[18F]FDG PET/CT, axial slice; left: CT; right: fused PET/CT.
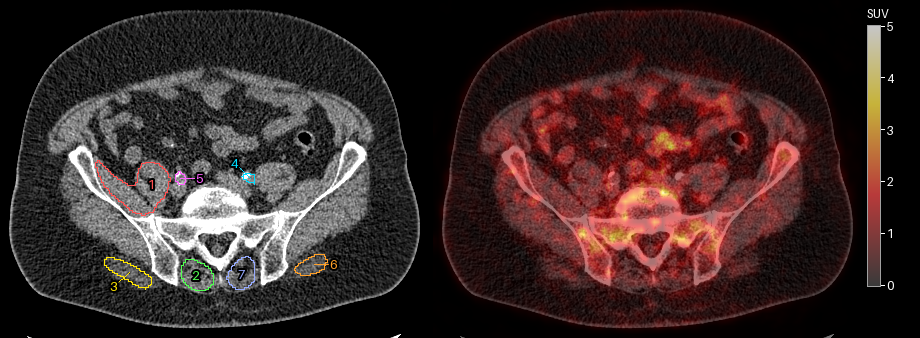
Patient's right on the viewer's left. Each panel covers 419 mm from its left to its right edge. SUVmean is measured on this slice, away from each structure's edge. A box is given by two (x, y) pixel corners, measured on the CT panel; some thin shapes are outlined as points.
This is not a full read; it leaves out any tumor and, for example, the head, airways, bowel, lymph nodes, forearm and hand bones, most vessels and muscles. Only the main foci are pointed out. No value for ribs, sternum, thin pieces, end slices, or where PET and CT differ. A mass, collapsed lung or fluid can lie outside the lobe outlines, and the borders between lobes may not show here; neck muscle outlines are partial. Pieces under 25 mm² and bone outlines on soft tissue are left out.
Pelvic level.
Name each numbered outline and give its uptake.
1: right iliopsoas muscle, mean SUV 0.9
2: right paraspinal muscles, mean SUV 0.7
3: right gluteus maximus, mean SUV 0.8
4: left iliac artery
5: right iliac artery
6: left gluteus maximus, mean SUV 0.6
7: left paraspinal muscles, mean SUV 1.0
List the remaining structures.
Left iliac vein: (218, 173)-(251, 196); mean SUV 1.5
Right iliac vein: (171, 183)-(185, 198)
Left gluteus medius: (291, 166)-(368, 255); mean SUV 0.7
Right gluteus medius: outline (64, 174) (76, 176) (94, 199) (144, 240) (147, 246) (144, 258) (124, 253) (72, 221) (60, 188); mean SUV 0.8
Left iliacus muscle: outline (335, 151) (339, 151) (339, 161) (333, 181) (302, 204) (283, 207) (283, 202) (298, 186) (322, 173); mean SUV 0.8
Left psoas muscle: (255, 163)-(293, 196); mean SUV 1.0
Left iliac bone: outline (351, 140) (364, 148) (364, 161) (341, 185) (315, 202) (296, 223) (285, 248) (287, 269) (276, 279) (261, 284) (260, 254) (275, 232) (278, 214) (305, 208) (331, 185) (337, 175) (343, 146); mean SUV 1.6
Right iliac bone: outline (80, 145) (90, 149) (97, 181) (112, 199) (132, 216) (153, 214) (154, 227) (179, 262) (176, 285) (152, 270) (151, 253) (140, 231) (114, 205) (88, 187) (69, 158) (69, 153); mean SUV 1.7
Sacrum: (155, 211)-(277, 270); mean SUV 2.0
Vertebra: (183, 188)-(244, 212); mean SUV 2.3